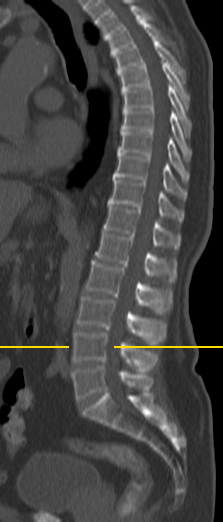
Sagittal CT along the spine; the yellow line, broken over the vertebra, marks the level of the next picture.
The line runs through the body of L4.
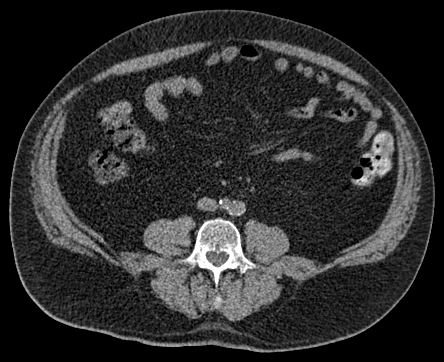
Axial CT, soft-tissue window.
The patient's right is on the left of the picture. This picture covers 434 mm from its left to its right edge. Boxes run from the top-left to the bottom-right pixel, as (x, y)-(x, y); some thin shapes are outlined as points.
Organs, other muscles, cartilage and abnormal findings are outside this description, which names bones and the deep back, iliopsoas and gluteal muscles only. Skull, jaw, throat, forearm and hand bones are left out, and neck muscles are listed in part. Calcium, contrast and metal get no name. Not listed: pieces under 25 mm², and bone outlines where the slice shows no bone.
The L4 vertebra is at (185, 220)-(254, 283). Left deep back muscles at (223, 272)-(279, 317). Right deep back muscles at (154, 269)-(213, 316). Left psoas: (246, 221)-(285, 259). Right psoas at (146, 218)-(193, 252).